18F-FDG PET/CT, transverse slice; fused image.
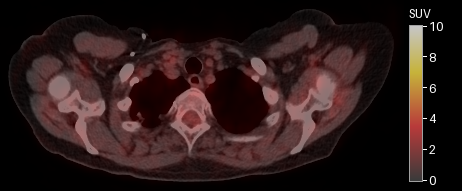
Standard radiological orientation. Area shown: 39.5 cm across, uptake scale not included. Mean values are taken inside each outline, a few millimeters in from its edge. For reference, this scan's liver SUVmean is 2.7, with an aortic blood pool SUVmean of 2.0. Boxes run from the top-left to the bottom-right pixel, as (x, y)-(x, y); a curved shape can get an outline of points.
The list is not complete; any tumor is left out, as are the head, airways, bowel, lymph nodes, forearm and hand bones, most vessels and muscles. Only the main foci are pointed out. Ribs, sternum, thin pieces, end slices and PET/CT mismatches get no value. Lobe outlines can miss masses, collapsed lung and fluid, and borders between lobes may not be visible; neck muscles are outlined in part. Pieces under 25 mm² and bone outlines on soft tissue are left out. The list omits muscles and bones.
The slice passes through the thoracic inlet.
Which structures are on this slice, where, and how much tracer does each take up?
Anatomy and uptake:
Left upper lobe: (207, 70)-(266, 131); SUVmean about 0.6, well below the liver
Right upper lobe: (132, 73)-(188, 125); SUVmean about 0.7, well below the liver
Right thyroid lobe: (178, 53)-(188, 65)